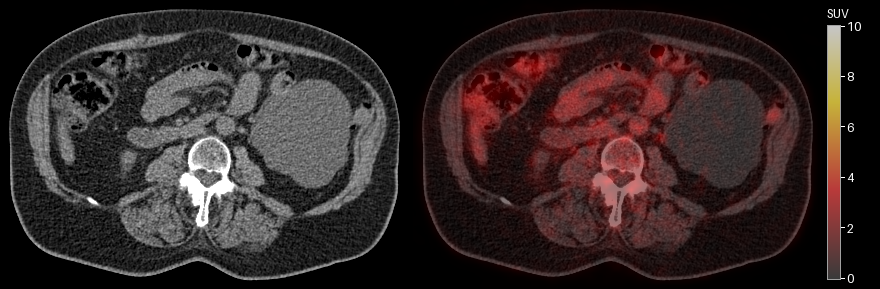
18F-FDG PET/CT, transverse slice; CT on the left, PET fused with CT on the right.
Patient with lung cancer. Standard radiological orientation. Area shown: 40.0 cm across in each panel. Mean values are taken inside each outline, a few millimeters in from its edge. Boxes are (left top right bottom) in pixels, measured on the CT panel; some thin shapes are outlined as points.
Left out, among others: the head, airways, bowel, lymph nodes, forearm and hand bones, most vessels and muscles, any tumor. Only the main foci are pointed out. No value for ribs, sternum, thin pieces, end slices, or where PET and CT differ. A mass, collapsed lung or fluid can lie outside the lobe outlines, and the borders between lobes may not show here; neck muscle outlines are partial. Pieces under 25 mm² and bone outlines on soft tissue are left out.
The slice passes through the abdomen.
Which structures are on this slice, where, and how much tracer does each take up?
| Structure | Location | Uptake |
|---|---|---|
| left kidney | (278 158 291 168) | - |
| right kidney | (120 150 136 171) | - |
| liver | (57 118 74 163) | - |
| aorta | (215 116 234 134) | mean SUV 2.6 |
| IVC | (186 125 204 135) | - |
| left paraspinal muscles | (211 198 274 248) | mean SUV 1.0 |
| right paraspinal muscles | (125 192 193 243) | mean SUV 0.8 |
| left psoas muscle | (234 147 262 186) | mean SUV 1.1 |
| right psoas muscle | (145 145 184 180) | mean SUV 1.4 |
| vertebrae (parts of two levels) | (188 136 230 176) and outline 186,173 207,189 224,178 234,185 210,196 207,222 203,225 197,223 200,210 198,193 190,191 189,184 182,179 and (194 193 197 201) | mean SUV 2.0 |
| right rib | (88 198 96 203) | - |